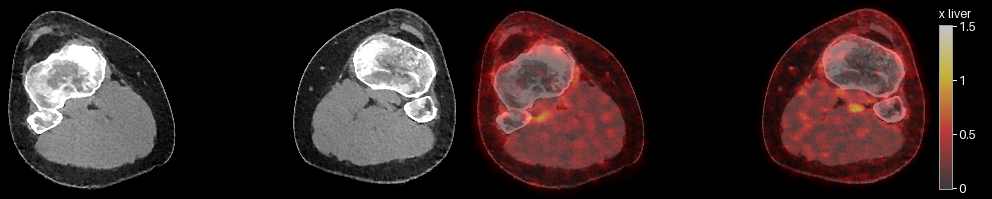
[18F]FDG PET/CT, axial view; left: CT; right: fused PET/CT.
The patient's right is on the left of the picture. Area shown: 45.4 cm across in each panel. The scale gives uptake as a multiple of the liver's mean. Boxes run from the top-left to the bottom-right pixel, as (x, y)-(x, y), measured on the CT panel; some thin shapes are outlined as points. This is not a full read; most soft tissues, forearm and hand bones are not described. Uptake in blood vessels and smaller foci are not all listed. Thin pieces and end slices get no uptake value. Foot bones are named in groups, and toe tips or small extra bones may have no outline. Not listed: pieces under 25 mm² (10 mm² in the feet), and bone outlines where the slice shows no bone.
Level of the knees.
The left fibula is at (406, 96)-(434, 121), mean uptake 0.2 times the liver's. Right fibula (28, 109)-(61, 134): mean uptake 0.2 times the liver's. Left tibia (354, 35)-(436, 95): mean uptake 0.1 times the liver's. Right tibia, (25, 41)-(105, 108), mean uptake 0.1 times the liver's.